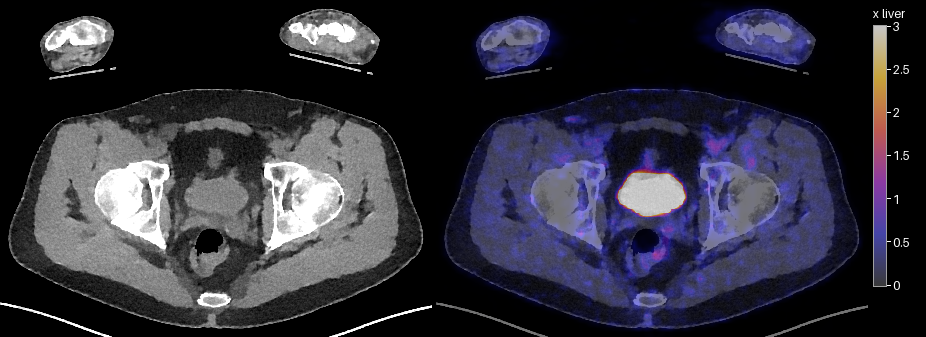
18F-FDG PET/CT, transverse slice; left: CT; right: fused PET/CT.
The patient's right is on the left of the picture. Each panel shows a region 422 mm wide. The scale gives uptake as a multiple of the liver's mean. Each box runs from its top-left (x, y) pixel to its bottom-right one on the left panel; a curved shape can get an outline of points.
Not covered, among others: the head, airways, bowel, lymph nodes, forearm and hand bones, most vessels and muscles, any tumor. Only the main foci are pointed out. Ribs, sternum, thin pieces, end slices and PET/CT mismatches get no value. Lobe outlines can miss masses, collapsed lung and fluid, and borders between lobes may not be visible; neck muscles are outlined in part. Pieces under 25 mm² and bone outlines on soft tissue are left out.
Pelvic level.
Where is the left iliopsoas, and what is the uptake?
At (291, 130) to (330, 164); mean uptake 0.4 times the liver's.
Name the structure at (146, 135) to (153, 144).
Right external iliac or femoral artery.
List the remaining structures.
Urinary bladder: (186, 171) to (246, 213) and (209, 150) to (222, 166); peak above 3 times the liver's mean, the top of the scale
Left gluteus minimus: (337, 154) to (361, 227); mean uptake 0.3 times the liver's
Left gluteus maximus: outline (386, 220) (392, 222) (392, 244) (378, 261) (297, 285) (259, 304) (246, 305) (240, 301) (248, 283) (274, 263) (326, 242) (350, 239); mean uptake 0.2 times the liver's
Left gluteus medius: (350, 154) to (387, 234); mean uptake 0.3 times the liver's
Right iliopsoas: (103, 128) to (148, 159); mean uptake 0.3 times the liver's
Left external iliac or femoral artery: (283, 138) to (293, 147)
Right gluteus medius: (42, 138) to (79, 228); mean uptake 0.3 times the liver's
Right hip bone around the acetabulum: (112, 161) to (170, 249); mean uptake 0.4 times the liver's
Right external iliac or femoral vein: (153, 138) to (165, 154)
Right gluteus minimus: (72, 177) to (99, 221); mean uptake 0.3 times the liver's
Right gluteus maximus: outline (43, 206) (66, 228) (83, 234) (105, 232) (127, 245) (140, 259) (175, 275) (187, 291) (187, 304) (171, 304) (121, 279) (74, 267) (49, 256) (40, 242); mean uptake 0.3 times the liver's
Right femur: (94, 168) to (142, 218); mean uptake 0.1 times the liver's
Left hip bone around the acetabulum: (264, 162) to (317, 250); mean uptake 0.4 times the liver's
Coccyx or lowest sacrum: (198, 294) to (229, 307)
Left external iliac or femoral vein: (273, 140) to (284, 154)
Left femur: (292, 170) to (345, 224); mean uptake 0.1 times the liver's